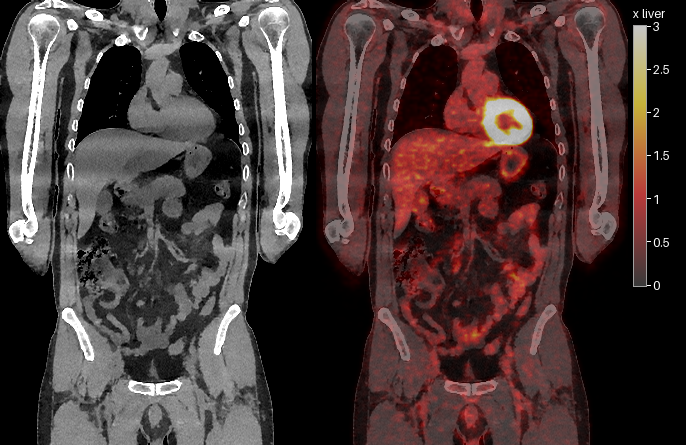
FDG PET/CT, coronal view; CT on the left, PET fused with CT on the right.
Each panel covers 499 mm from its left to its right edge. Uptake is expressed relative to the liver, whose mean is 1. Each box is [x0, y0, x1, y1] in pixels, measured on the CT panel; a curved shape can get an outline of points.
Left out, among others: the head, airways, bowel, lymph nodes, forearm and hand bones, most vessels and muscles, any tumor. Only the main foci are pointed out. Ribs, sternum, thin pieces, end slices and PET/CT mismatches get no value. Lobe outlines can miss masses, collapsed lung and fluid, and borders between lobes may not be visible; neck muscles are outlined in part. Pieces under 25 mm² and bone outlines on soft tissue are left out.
The plane lies in the front part of the trunk.
Anatomy and uptake:
- Urinary bladder: [151, 370, 157, 376]
- Gallbladder: [95, 189, 111, 213]; mean uptake 1.0 times the liver's
- Liver: outline 108,127 134,131 141,135 150,135 161,139 191,143 179,153 170,156 162,164 154,168 140,170 137,175 127,181 108,179 95,195 92,220 88,228 82,235 77,236 77,227 79,226 77,191 80,190 80,187 77,184 75,170 79,169 81,172 83,170 85,172 87,167 89,172 92,171 91,169 92,171 94,169 95,172 97,169 100,171 108,167 113,160 113,155 109,151 107,154 106,150 103,155 100,153 99,155 98,153 93,155 90,150 90,155 82,155 77,150 77,145 85,137 92,135 93,132 104,130; mean uptake on this slice 1.0 times the whole liver's mean
- Right lower lobe: [75, 140, 78, 144]
- Right middle lobe: [77, 92, 132, 139]; mean uptake 0.2 times the liver's
- Left upper lobe: [180, 41, 237, 141]; mean uptake 0.2 times the liver's
- Right upper lobe: [87, 45, 139, 93]; mean uptake 0.2 times the liver's
- Pancreas: [138, 175, 184, 206]; mean uptake 0.6 times the liver's
- Stomach: [183, 142, 211, 176] and [127, 187, 140, 203]; mean uptake 0.8 times the liver's
- Left thyroid lobe: [165, 1, 176, 23]; mean uptake 0.8 times the liver's
- Right thyroid lobe: [145, 5, 157, 21]
- Myocardium: outline 176,95 192,95 205,102 215,120 212,133 201,140 191,140 172,133 166,118 166,110 171,112 178,129 183,134 199,136 205,134 210,126 208,115 201,105 196,101 185,101 181,105 174,105 172,99; above 3 times the liver's mean, the top of the scale
- Right atrium: [127, 87, 159, 131]; mean uptake 0.8 times the liver's
- Left ventricle: [167, 101, 209, 135]; mean uptake 2.3 times the liver's
- Right ventricle: [154, 109, 174, 136]
- Aorta: [145, 56, 167, 104]; mean uptake 0.8 times the liver's
- Left external iliac or femoral artery: [190, 344, 196, 361]
- Right external iliac artery: [113, 346, 120, 360]
- Left external iliac or femoral vein: [185, 357, 196, 388]
- Right external iliac or femoral vein: [115, 359, 123, 376]
- Main pulmonary artery: [164, 72, 181, 94]; mean uptake 0.8 times the liver's
- Left gluteus medius: [228, 325, 250, 368]; mean uptake 0.2 times the liver's
- Right gluteus medius: [53, 336, 67, 378]; mean uptake 0.2 times the liver's
- Left gluteus minimus: [224, 324, 236, 356]; mean uptake 0.2 times the liver's
- Right gluteus minimus: [66, 325, 79, 364]; mean uptake 0.2 times the liver's
- Left iliopsoas: [196, 314, 222, 394]; mean uptake 0.3 times the liver's
- Right iliopsoas: [84, 325, 114, 398]; mean uptake 0.3 times the liver's
- Left ilium: outline 232,304 237,304 239,310 228,322 220,351 217,354 214,351 214,347 218,331 226,311 229,310; mean uptake 0.3 times the liver's
- Left pubic bone: [155, 379, 181, 394]; mean uptake 0.5 times the liver's
- Right ilium: outline 65,307 71,307 82,326 92,349 92,359 85,358 76,330 68,321 63,319 62,311; mean uptake 0.3 times the liver's
- Right pubic bone: [128, 380, 153, 394]; mean uptake 0.5 times the liver's
- Left clavicle: [214, 4, 228, 14] and [175, 30, 177, 33]; mean uptake 0.2 times the liver's
- Right clavicle: [85, 7, 102, 19] and [133, 26, 146, 39] and [52, 0, 66, 6]; mean uptake 0.3 times the liver's
- Left humerus: [258, 4, 291, 228]; mean uptake 0.1 times the liver's
- Right humerus: outline 37,11 48,11 55,16 59,29 48,47 45,68 43,69 36,155 34,156 33,174 31,175 31,191 29,192 31,205 36,216 36,231 30,236 25,235 23,231 23,222 27,217 21,201 21,167 23,166 23,146 29,114 30,92 32,91 32,71 35,63 34,41 30,36 28,24 30,17; mean uptake 0.1 times the liver's
- Left scapula: [239, 15, 248, 24] and [268, 0, 277, 3]
- Right scapula: [35, 0, 50, 10] and [67, 19, 76, 29]; mean uptake 0.4 times the liver's
- Right ribs: [115, 34, 129, 45] and [96, 52, 102, 61] and [84, 79, 89, 88] and [77, 99, 82, 110] and [72, 120, 76, 130] and [68, 139, 74, 151] and [68, 164, 73, 179]
- Left ribs: [188, 31, 203, 41] and [214, 51, 221, 60] and [228, 76, 232, 88] and [233, 99, 238, 110] and [238, 124, 243, 135] and [242, 142, 248, 155] and [243, 166, 248, 180] and [238, 194, 246, 208]